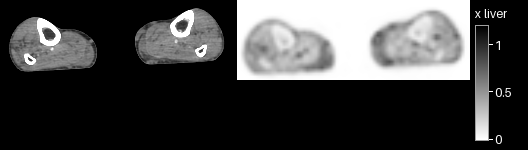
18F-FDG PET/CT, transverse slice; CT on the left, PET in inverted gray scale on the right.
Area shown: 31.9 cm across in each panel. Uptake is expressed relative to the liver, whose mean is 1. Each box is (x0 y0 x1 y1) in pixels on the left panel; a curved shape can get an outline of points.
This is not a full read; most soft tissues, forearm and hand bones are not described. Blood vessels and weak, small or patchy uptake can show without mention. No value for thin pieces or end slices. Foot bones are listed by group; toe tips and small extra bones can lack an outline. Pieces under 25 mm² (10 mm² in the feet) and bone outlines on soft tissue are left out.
Lower legs.
Anatomy and uptake:
Left fibula: (195 45 206 56)
Right fibula: (24 53 35 64)
Left tibia: (170 10 194 37); mean uptake 0.2 times the liver's
Right tibia: (37 18 60 47); mean uptake 0.2 times the liver's